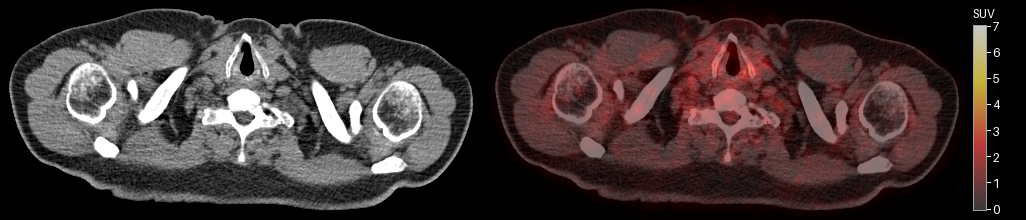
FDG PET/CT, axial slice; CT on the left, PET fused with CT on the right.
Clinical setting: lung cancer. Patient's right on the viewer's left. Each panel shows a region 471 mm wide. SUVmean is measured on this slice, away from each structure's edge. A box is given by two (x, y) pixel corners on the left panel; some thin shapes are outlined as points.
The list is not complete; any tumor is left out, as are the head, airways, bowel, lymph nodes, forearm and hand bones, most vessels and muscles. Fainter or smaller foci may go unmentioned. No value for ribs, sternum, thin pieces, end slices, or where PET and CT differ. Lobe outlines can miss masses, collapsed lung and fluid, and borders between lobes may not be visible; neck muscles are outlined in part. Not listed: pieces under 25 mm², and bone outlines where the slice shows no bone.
The slice passes through the lower neck.
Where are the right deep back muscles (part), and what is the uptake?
At (205, 126)-(235, 156); SUVmean about 0.8.
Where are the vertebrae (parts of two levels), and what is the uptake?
At (228, 89)-(260, 109) and outline (259, 107) (265, 115) (280, 122) (275, 126) (253, 128) (243, 141) (239, 130) (230, 122) (202, 121) (206, 109) (226, 110) (244, 127) (256, 116) (251, 111); SUVmean about 1.3.
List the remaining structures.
Left humerus: (373, 81)-(421, 141); SUVmean about 0.5
Left scapula: outline (358, 104) (360, 125) (366, 131) (375, 126) (383, 135) (382, 138) (372, 140) (364, 134) (353, 138) (349, 133) (350, 111) and (372, 156)-(404, 173); SUVmean about 0.5
Left rib: (271, 108)-(293, 126)
Right clavicle: outline (181, 67) (186, 67) (186, 72) (163, 109) (151, 120) (140, 122) (136, 113); SUVmean about 1.1
Right humerus: (66, 63)-(116, 123); SUVmean about 0.7
Left deep back muscles (part): (248, 130)-(277, 160); SUVmean about 0.9
Right scapula: outline (130, 81) (136, 84) (136, 100) (141, 106) (135, 114) (128, 113) (117, 121) (105, 118) (113, 108) (124, 110) (134, 103) (128, 89) and (94, 137)-(117, 157); SUVmean about 0.6
Left clavicle: outline (313, 81) (325, 91) (352, 141) (340, 140) (327, 127) (312, 89); SUVmean about 0.6